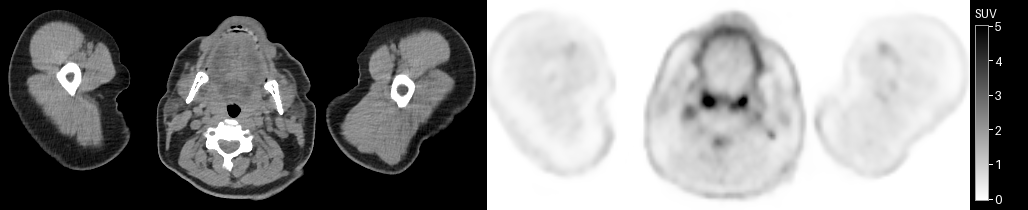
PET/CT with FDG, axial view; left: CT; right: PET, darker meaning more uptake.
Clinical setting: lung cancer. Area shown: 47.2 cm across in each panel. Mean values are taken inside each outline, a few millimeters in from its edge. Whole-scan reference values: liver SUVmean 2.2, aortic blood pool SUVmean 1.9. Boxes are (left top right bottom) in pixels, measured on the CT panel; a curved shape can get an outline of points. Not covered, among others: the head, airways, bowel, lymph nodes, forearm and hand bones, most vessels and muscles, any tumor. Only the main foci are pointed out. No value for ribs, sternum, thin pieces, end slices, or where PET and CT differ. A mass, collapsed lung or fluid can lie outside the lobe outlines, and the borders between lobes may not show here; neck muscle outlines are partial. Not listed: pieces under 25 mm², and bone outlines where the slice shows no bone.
Level of the upper cervical spine.
The left humerus is at (391 74 413 106), mean SUV 0.9. Right humerus (58 62 80 94): mean SUV 0.6. Cervical vertebrae (parts of two levels), (226 120 236 124) and (206 123 251 169), mean SUV 1.2.
There is a focus of increased uptake at the level of the upper neck, near the midline, in front of the spine (peak above the display maximum of SUV 5), at (214 91 232 108). A focus of increased uptake lies at the level of the upper neck, left of the midline, in front of the spine, at (243 95 260 109); peak above the display maximum of SUV 5. Focal uptake at the level of the upper neck, over 4 cm in front of the spine, near the midline, at (227 28 256 35): SUV up to 3.5 here. Focal uptake at the level of the upper neck, over 4 cm in front of the spine, left of the midline, at (265 45 274 69): SUV up to 3.4 here.